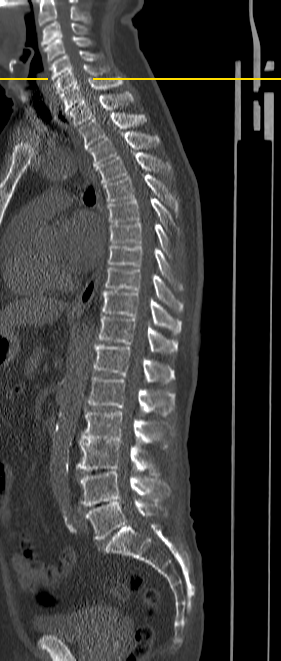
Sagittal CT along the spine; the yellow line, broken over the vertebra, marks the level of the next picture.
The line crosses the C6 vertebral body.
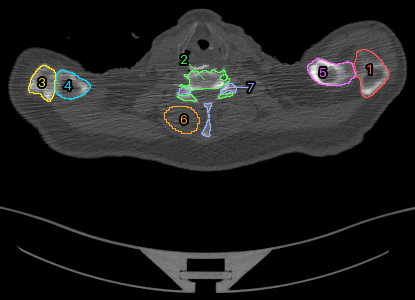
Axial CT, bone window.
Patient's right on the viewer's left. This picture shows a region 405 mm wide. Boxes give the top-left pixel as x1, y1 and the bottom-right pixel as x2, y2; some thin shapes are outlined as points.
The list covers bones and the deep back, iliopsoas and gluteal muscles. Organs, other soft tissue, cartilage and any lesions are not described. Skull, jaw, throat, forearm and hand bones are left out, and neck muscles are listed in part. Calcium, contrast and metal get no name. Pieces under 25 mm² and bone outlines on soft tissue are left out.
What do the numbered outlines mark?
1: left scapula
2: C6 vertebra
3: right scapula
4: right clavicle
5: left clavicle
6: right deep back muscles (part)
7: C7 vertebra
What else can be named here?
Left deep back muscles (part): x1=215 y1=101 x2=248 y2=133